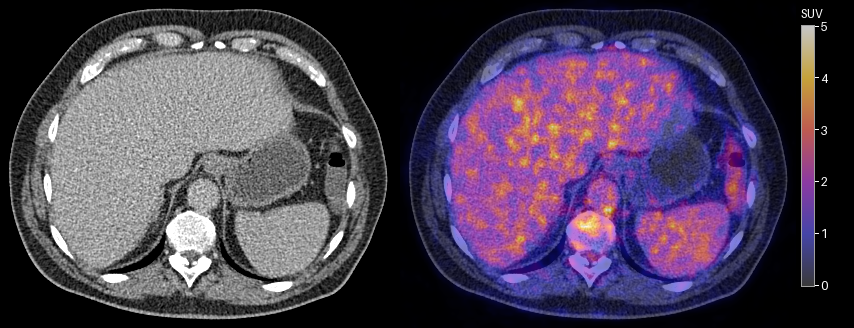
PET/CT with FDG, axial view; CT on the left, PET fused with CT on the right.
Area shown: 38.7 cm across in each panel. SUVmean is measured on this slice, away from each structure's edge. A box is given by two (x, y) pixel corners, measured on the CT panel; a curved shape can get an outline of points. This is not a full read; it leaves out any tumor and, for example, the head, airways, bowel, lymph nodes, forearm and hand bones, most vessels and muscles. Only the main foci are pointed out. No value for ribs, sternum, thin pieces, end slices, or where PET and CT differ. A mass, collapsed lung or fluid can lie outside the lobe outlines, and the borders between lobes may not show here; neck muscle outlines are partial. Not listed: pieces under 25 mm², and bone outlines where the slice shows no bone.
Lower chest and upper abdomen.
[{"structure": "right adrenal gland", "location": "(153, 188)-(164, 219)"}, {"structure": "liver", "location": "(51, 52)-(289, 267)", "uptake": "SUVmean 2.3"}, {"structure": "left lower lobe", "location": "(222, 249)-(249, 275)"}, {"structure": "right lower lobe", "location": "(122, 240)-(163, 270)"}, {"structure": "spleen", "location": "(234, 202)-(329, 276)", "uptake": "SUVmean 2.4"}, {"structure": "stomach", "location": "(224, 125)-(310, 205)", "uptake": "SUVmean 0.7"}, {"structure": "aorta", "location": "(187, 179)-(218, 210)", "uptake": "SUVmean 2.2"}, {"structure": "inferior vena cava", "location": "(161, 163)-(177, 182)", "uptake": "SUVmean 2.6"}, {"structure": "left deep back muscles", "location": "(194, 273)-(257, 302)", "uptake": "SUVmean 0.7"}, {"structure": "right deep back muscles", "location": "(124, 269)-(183, 295)", "uptake": "SUVmean 0.9"}, {"structure": "vertebrae (parts of two levels)", "location": "(166, 211)-(214, 244) and (169, 254)-(187, 264) and (199, 257)-(208, 263) and outline (171, 260) (188, 270) (208, 262) (210, 264) (207, 269) (195, 276) (188, 286) (185, 277) (169, 263)"}, {"structure": "right ribs", "location": "(82, 65)-(100, 81) and (50, 116)-(58, 139) and (44, 174)-(50, 201) and (51, 226)-(70, 256) and (102, 274)-(126, 281)"}, {"structure": "left ribs", "location": "(316, 77)-(323, 84) and (342, 126)-(355, 145) and (348, 182)-(354, 205) and (325, 231)-(343, 256) and (264, 282)-(292, 290)"}]
Focal uptake in the spine, at (180, 221)-(194, 228): peak SUV 4.9 in this picture.